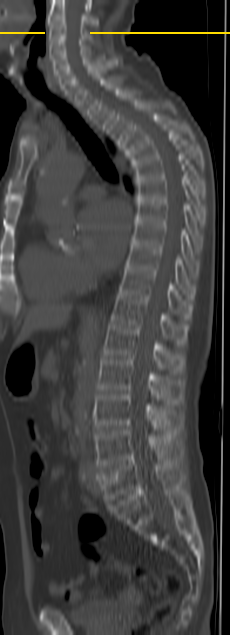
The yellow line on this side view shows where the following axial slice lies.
The line runs through the body of C3.
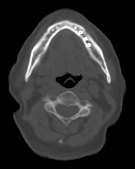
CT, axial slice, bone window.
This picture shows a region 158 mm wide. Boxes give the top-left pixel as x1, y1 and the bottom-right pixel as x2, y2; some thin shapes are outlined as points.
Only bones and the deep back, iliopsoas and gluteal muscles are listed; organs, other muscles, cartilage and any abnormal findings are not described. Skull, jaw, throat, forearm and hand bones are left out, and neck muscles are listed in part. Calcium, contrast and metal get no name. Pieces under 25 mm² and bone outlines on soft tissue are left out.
C3 at x1=43 y1=91 x2=91 y2=125.